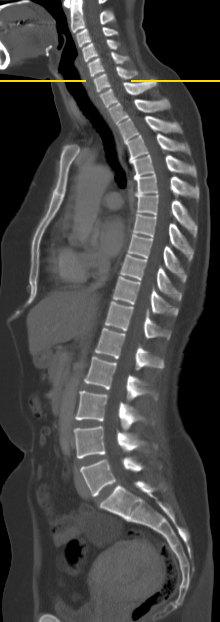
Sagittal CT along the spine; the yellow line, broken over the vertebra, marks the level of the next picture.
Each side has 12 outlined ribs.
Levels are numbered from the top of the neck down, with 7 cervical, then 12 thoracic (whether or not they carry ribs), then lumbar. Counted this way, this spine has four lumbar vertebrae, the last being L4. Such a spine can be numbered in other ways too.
The line runs through the body of C6.
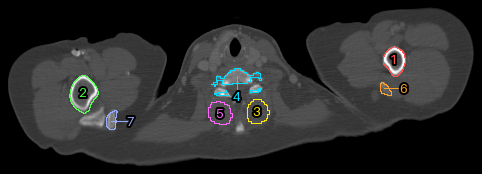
Axial CT, bone window.
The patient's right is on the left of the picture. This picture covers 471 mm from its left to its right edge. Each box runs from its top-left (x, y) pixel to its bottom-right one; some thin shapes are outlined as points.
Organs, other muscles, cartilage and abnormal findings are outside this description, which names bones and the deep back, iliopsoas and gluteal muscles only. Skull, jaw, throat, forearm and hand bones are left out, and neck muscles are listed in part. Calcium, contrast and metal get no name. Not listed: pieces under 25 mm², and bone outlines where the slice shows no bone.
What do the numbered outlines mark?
1: left humerus
2: right humerus
3: left deep back muscles (part)
4: C6 vertebra
5: right deep back muscles (part)
6: left scapula
7: right clavicle
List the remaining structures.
Part of C7: (236, 122) to (243, 132) and (214, 87) to (224, 92) and (250, 84) to (261, 89)
Right scapula: (79, 106) to (105, 127)